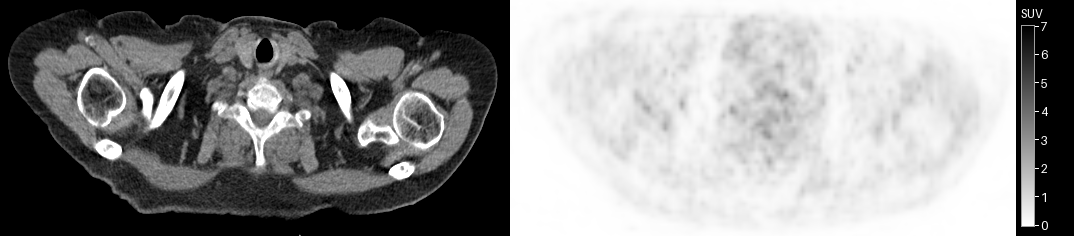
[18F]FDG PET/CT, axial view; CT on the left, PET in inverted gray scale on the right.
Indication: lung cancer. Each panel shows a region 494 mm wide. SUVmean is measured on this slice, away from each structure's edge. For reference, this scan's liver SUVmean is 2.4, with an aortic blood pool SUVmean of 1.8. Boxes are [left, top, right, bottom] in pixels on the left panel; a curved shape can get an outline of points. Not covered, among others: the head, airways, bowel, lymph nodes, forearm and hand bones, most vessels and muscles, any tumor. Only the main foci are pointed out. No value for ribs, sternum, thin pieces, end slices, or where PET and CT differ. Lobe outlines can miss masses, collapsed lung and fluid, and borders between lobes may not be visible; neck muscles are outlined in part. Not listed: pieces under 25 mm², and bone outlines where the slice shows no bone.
Level of the thoracic inlet.
Left thyroid lobe: [276, 44, 291, 72]. Right thyroid lobe [236, 41, 254, 68]: SUVmean 1.2, below the liver. Left deep back muscles, [266, 132, 295, 166], SUVmean 1.2. Right deep back muscles [223, 124, 249, 160]: SUVmean 1.2. The left clavicle is at [330, 73, 350, 117], SUVmean 0.8. The right clavicle is at outline 180,70 184,76 171,109 159,125 145,130 169,81, SUVmean 0.9. Left humerus, [393, 92, 443, 149], SUVmean 0.5. The right humerus is at [77, 68, 126, 126], SUVmean 0.6. Left scapula [358, 120, 401, 145] and [389, 162, 414, 179]: SUVmean 0.8. Right scapula, [95, 139, 120, 159] and [140, 89, 154, 125], SUVmean 0.9. Vertebrae (parts of two levels) [246, 81, 282, 106] and outline 235,104 245,107 256,128 265,128 281,112 295,116 302,126 284,126 270,134 262,144 265,163 256,164 252,135 235,118 218,114 224,105: SUVmean 1.8. Right rib at [213, 103, 226, 109]. Left rib at [296, 111, 310, 117].